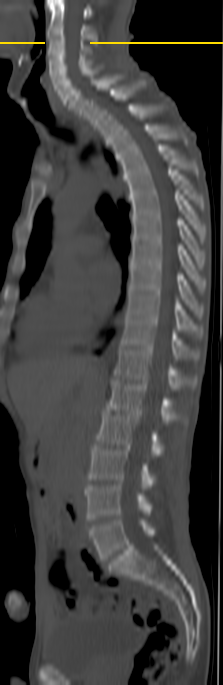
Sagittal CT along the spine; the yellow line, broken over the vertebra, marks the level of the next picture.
The line crosses the C3 vertebral body.
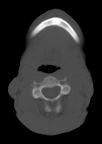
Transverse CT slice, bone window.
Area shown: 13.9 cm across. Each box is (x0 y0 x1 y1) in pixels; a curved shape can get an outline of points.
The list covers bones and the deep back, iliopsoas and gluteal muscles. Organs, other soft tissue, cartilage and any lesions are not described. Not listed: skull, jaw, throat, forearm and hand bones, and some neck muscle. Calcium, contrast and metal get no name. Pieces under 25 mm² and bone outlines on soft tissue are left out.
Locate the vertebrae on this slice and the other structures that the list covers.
C3 vertebra: (32 76 69 101)